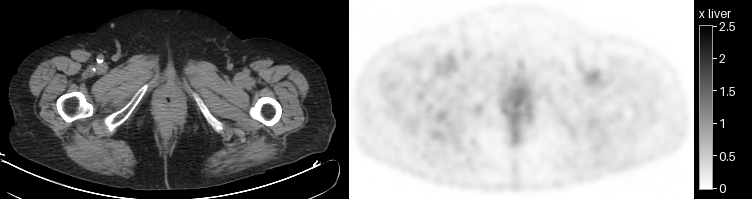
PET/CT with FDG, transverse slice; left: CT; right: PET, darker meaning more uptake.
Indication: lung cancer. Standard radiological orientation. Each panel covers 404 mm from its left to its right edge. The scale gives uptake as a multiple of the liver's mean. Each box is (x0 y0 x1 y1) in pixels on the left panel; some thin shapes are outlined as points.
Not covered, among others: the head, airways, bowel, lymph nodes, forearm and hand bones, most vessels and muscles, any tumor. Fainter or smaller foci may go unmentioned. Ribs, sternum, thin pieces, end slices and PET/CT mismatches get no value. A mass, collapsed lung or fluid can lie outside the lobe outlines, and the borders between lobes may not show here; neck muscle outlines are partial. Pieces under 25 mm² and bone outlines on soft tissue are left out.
The slice passes through the pelvis.
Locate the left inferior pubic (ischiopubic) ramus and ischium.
Outline 193,94 202,101 209,113 221,124 221,130 216,130 209,123.
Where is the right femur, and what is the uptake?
At (56 91 92 122); mean uptake 0.4 times the liver's.
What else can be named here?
Right inferior pubic (ischiopubic) ramus and ischium: outline 145,85 147,87 144,93 129,115 110,130 105,123 106,118 121,110; mean uptake 0.4 times the liver's
Left gluteus maximus: (208 137 275 175); mean uptake 0.3 times the liver's
Right gluteus maximus: (65 134 132 174); mean uptake 0.3 times the liver's
Left femur: (251 97 281 125); mean uptake 0.3 times the liver's